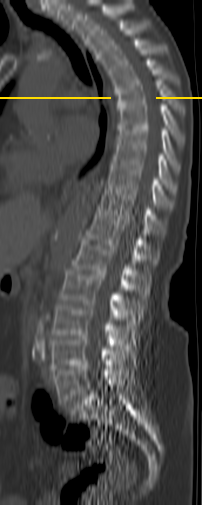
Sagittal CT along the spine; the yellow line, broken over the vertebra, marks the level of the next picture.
The line crosses the T6 vertebral body.
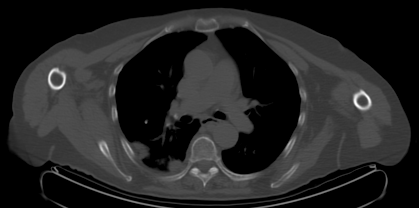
CT, axial slice, bone window.
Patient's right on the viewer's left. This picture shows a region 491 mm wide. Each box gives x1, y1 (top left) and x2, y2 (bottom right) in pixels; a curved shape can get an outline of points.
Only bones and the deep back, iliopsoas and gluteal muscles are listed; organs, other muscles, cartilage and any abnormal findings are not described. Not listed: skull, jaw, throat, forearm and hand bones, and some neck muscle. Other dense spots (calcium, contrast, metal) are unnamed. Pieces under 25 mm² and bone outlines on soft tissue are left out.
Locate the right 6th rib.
At x1=119 y1=135 x2=135 y2=163.
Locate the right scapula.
Outline 100,140 103,140 106,143 116,166 124,174 129,175 131,178 130,180 127,180 102,152 99,146.
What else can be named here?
Left scapula: x1=272 y1=163 x2=298 y2=187
Left deep back muscles: x1=209 y1=176 x2=232 y2=188
Left 7th rib: outline 218,158 222,165 232,173 240,175 260,174 244,180 232,179 220,170 216,163
Right 3rd rib: x1=114 y1=62 x2=123 y2=75
Left 3rd rib: x1=289 y1=63 x2=297 y2=74
Left 6th rib: x1=284 y1=137 x2=295 y2=156
Left 2nd rib: x1=242 y1=22 x2=262 y2=39
Left 4th rib: x1=300 y1=88 x2=305 y2=100
Right deep back muscles: x1=178 y1=176 x2=201 y2=189
Right 7th rib: x1=160 y1=161 x2=191 y2=181
Right 4th rib: x1=107 y1=81 x2=114 y2=97
Left humerus: x1=353 y1=89 x2=371 y2=110
Part of T7: x1=209 y1=167 x2=217 y2=172 and x1=191 y1=168 x2=199 y2=172
Right humerus: x1=48 y1=67 x2=66 y2=90
T6 vertebra: x1=190 y1=137 x2=216 y2=162 and x1=190 y1=171 x2=217 y2=185
Sternum: x1=196 y1=19 x2=218 y2=31
Left 5th rib: x1=298 y1=112 x2=304 y2=125
Right 2nd rib: x1=144 y1=27 x2=169 y2=46
Right 5th rib: x1=112 y1=104 x2=116 y2=121